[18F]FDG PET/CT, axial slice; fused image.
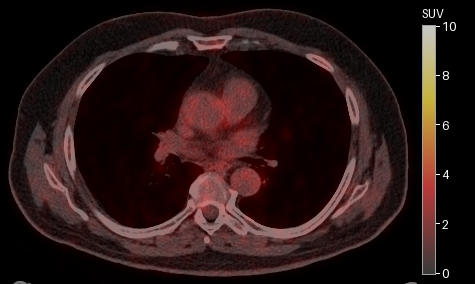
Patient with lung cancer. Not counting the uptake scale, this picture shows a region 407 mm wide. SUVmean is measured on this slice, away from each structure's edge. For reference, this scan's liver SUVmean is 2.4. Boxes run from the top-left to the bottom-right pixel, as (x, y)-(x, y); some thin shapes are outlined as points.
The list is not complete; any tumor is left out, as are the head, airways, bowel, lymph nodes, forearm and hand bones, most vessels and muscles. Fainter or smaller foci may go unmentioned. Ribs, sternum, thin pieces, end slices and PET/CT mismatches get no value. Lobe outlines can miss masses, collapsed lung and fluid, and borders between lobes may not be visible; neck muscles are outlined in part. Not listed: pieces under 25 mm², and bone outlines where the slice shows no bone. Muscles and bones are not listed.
Thoracic level.
Left lower lobe (240, 147)-(347, 228): SUVmean 0.5, well below the liver. Right lower lobe (80, 153)-(202, 228): SUVmean 0.6, well below the liver. The right middle lobe is at (75, 67)-(176, 154), SUVmean 0.4, well below the liver. Left upper lobe (223, 52)-(350, 158): SUVmean 0.4, well below the liver. The right upper lobe is at (109, 53)-(206, 108) and (75, 129)-(103, 166), SUVmean 0.4, well below the liver. Left atrium: (217, 142)-(228, 151). Aorta, (181, 92)-(222, 129) and (231, 167)-(260, 195), SUVmean 1.9, below the liver. The junction of the right ventricular outflow tract and the main pulmonary artery is at (223, 76)-(254, 120), SUVmean 1.5, below the liver. Pulmonary artery: (163, 142)-(183, 154).